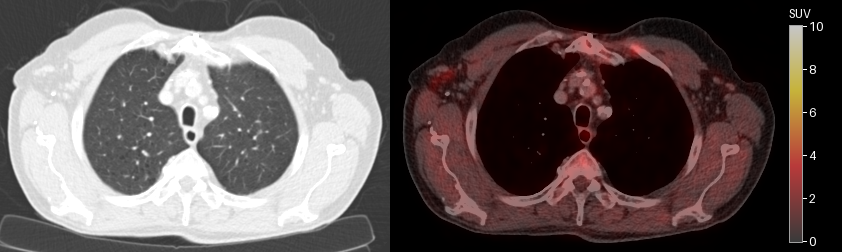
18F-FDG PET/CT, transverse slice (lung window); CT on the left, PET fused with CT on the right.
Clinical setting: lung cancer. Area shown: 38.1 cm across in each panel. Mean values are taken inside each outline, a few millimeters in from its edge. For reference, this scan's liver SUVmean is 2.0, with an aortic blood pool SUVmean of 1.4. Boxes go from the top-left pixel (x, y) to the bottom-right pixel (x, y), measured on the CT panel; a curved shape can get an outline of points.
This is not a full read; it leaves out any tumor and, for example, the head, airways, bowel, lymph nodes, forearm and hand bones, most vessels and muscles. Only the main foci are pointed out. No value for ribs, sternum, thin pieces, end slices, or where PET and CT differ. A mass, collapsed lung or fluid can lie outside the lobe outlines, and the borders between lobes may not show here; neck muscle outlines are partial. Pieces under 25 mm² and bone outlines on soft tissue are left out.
The slice passes through the chest.
Anatomy and uptake:
- Left upper lobe: (197, 62) to (297, 194); SUVmean 0.4, well below the liver
- Right upper lobe: (83, 48) to (188, 195); SUVmean 0.4, well below the liver
- Left deep back muscles: (192, 199) to (223, 223); SUVmean 1.1
- Right deep back muscles: (147, 198) to (180, 220); SUVmean 1.1
- Left scapula: outline (330, 144) (343, 145) (344, 150) (332, 156) (328, 174) (308, 197) (307, 207) (315, 217) (306, 221) (298, 215) (289, 215) (280, 223) (281, 215) (299, 205) (326, 173) (327, 147); SUVmean 1.4
- Right scapula: outline (38, 131) (54, 137) (50, 157) (52, 166) (69, 191) (91, 212) (88, 223) (77, 212) (58, 214) (52, 210) (62, 204) (65, 196) (61, 181) (49, 165) (48, 149) (37, 141); SUVmean 1.3
- Sternum: (172, 34) to (225, 63)
- Vertebrae (parts of two levels): (169, 150) to (205, 178) and (153, 179) to (179, 204) and (193, 181) to (205, 190) and (180, 193) to (191, 224) and (203, 193) to (220, 207); SUVmean 2.3
- Right ribs: (121, 39) to (145, 52) and (72, 108) to (82, 157) and outline (166, 168) (170, 177) (151, 199) (136, 204) (118, 204) (109, 200) (144, 193) (164, 177)
- Left ribs: (240, 47) to (277, 75) and (292, 136) to (306, 174) and outline (208, 182) (230, 195) (263, 201) (252, 206) (225, 203)